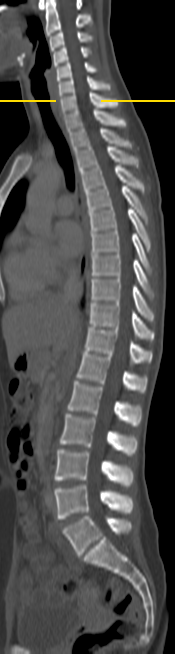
The yellow line on this side view shows where the following axial slice lies.
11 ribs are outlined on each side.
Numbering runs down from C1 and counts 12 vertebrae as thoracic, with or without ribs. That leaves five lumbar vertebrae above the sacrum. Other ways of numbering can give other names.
The slice is at C7.
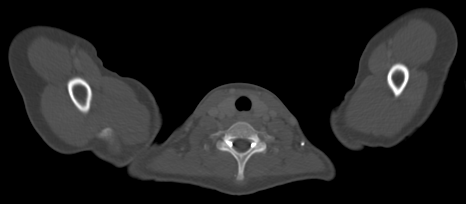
Axial CT, bone window.
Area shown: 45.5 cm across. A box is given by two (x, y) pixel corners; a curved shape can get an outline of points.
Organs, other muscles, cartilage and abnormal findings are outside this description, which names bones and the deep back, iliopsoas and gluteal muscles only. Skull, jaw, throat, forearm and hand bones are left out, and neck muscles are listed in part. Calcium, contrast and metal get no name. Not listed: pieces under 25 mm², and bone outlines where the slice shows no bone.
C7 vertebra: outline (240, 121) (273, 138) (262, 151) (247, 158) (240, 179) (235, 157) (229, 151) (219, 149) (217, 141) (209, 136). Left humerus at (387, 62)-(408, 98). Right humerus at (67, 76)-(92, 114). Right scapula at (98, 128)-(111, 138). Left deep back muscles (part): (248, 155)-(275, 176). The right deep back muscles (part) are at (206, 152)-(235, 174).